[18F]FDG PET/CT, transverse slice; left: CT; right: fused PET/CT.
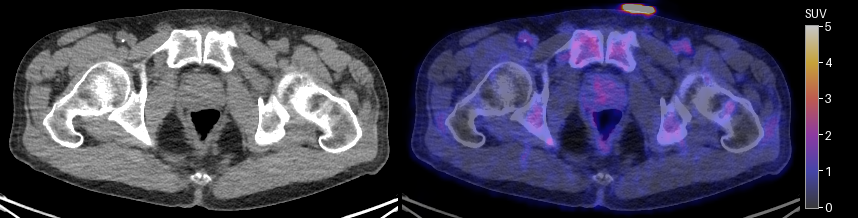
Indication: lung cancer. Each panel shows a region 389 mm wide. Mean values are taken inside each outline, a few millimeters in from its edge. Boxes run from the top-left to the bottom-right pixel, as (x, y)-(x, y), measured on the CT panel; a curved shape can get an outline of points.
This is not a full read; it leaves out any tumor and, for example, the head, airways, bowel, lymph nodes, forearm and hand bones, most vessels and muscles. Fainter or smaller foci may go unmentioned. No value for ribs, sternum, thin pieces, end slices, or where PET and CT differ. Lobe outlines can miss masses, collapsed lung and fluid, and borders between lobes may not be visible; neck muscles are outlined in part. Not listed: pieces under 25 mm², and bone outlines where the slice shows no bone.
Pelvic level.
| Structure | Location | Uptake |
|---|---|---|
| left femoral artery | (279, 39)-(288, 50) | - |
| right femoral artery | (116, 32)-(126, 41) | - |
| left femoral vein | (269, 41)-(278, 49) | - |
| right femoral vein | (126, 35)-(135, 44) | - |
| left gluteus maximus | (218, 150)-(348, 196) | SUVmean about 0.5 |
| right gluteus maximus | (33, 142)-(178, 190) | SUVmean about 0.5 |
| left iliopsoas | (292, 47)-(331, 85) | SUVmean about 0.6 |
| right iliopsoas | (73, 35)-(116, 56) | SUVmean about 0.7 |
| left ischium | (255, 98)-(288, 144) | SUVmean about 1.1 |
| left pubic bone | (204, 32)-(235, 71) | SUVmean about 1.4 |
| right acetabulum and ischium | (109, 72)-(150, 144) | SUVmean about 1.2 |
| right pubic bone | (158, 30)-(200, 67) | SUVmean about 1.7 |
| coccyx or lowest sacrum | (191, 173)-(209, 183) | - |
| left femur | (276, 71)-(361, 152) | SUVmean about 0.6 |
| right femur | (44, 61)-(130, 147) | SUVmean about 0.4 |
Further areas of uptake in the abdomen or pelvis: (220, 4)-(252, 13); peak over SUV 5, where the scale ends.